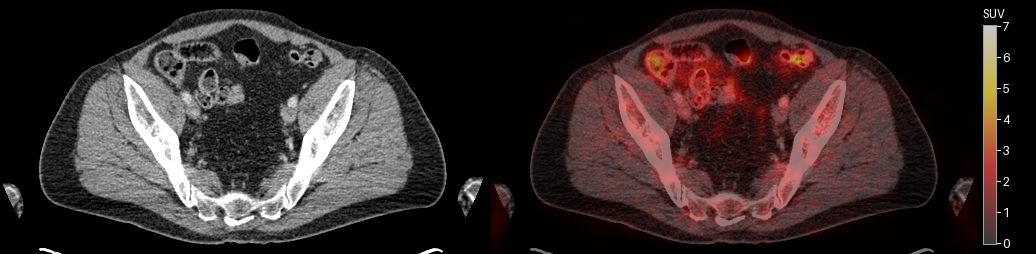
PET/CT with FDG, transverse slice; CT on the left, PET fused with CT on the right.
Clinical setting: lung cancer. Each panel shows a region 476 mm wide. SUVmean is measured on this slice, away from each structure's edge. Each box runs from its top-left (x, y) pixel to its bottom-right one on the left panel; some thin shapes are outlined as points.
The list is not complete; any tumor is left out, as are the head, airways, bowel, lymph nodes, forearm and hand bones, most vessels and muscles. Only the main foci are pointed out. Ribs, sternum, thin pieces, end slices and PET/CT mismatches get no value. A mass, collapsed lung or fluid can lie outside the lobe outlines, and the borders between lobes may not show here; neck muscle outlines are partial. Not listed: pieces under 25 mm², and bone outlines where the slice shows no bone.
Pelvis.
On this slice:
Left iliac artery: (287, 95) to (297, 106)
Right iliac artery: (181, 92) to (191, 103)
Left iliac vein: (281, 104) to (296, 121)
Right iliac vein: (186, 101) to (199, 117)
Left gluteus maximus: outline (398, 158) (405, 159) (406, 172) (397, 188) (326, 209) (296, 226) (281, 223) (326, 184); SUVmean 0.6
Right gluteus maximus: outline (81, 159) (116, 167) (156, 187) (191, 210) (199, 219) (199, 228) (187, 228) (145, 206) (95, 191) (81, 177); SUVmean 0.6
Left gluteus medius: (323, 84) to (403, 177); SUVmean 0.6
Right gluteus medius: outline (93, 87) (102, 87) (105, 92) (112, 129) (144, 164) (159, 173) (159, 178) (150, 177) (132, 166) (89, 160) (81, 155) (78, 145) (81, 116); SUVmean 0.7
Left gluteus minimus: outline (363, 81) (374, 84) (363, 123) (346, 145) (335, 149) (351, 120) (357, 89); SUVmean 0.9
Right gluteus minimus: outline (110, 79) (119, 82) (126, 115) (145, 141) (151, 153) (149, 157) (135, 148) (115, 125) (107, 92); SUVmean 1.0
Left iliopsoas: (297, 62) to (350, 126); SUVmean 0.9
Right iliopsoas: (127, 66) to (183, 128); SUVmean 0.9
Left ilium: outline (347, 79) (353, 79) (354, 91) (345, 128) (309, 176) (296, 203) (289, 206) (287, 184) (300, 161) (304, 135) (326, 109) (341, 82); SUVmean 1.5
Right ilium: outline (124, 75) (136, 82) (154, 111) (176, 133) (180, 163) (188, 181) (188, 200) (183, 200) (175, 191) (169, 173) (133, 126); SUVmean 1.5
Sacrum: (190, 186) to (288, 226); SUVmean 1.2